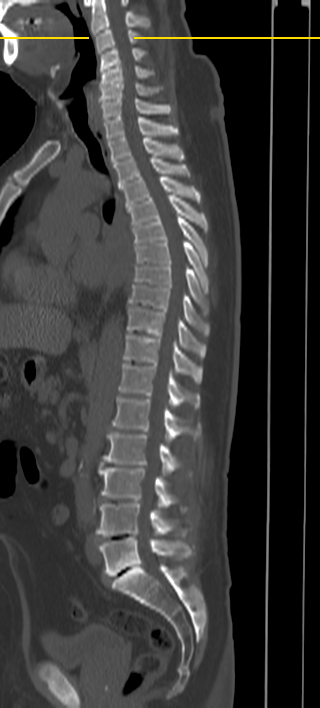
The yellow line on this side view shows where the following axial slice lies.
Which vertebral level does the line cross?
The line crosses the C3 vertebral body.
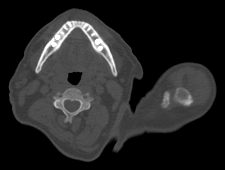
CT, axial slice, bone window.
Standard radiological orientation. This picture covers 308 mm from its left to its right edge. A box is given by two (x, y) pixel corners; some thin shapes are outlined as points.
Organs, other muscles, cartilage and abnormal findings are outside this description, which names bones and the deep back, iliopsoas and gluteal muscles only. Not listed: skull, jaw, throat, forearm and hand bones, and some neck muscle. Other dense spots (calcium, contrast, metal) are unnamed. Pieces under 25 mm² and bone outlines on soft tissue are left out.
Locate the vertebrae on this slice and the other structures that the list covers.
Labeled structures:
- C3 vertebra: (54, 88)-(92, 122)
- Left clavicle: (161, 92)-(169, 107)
- Left scapula: (174, 88)-(192, 106)